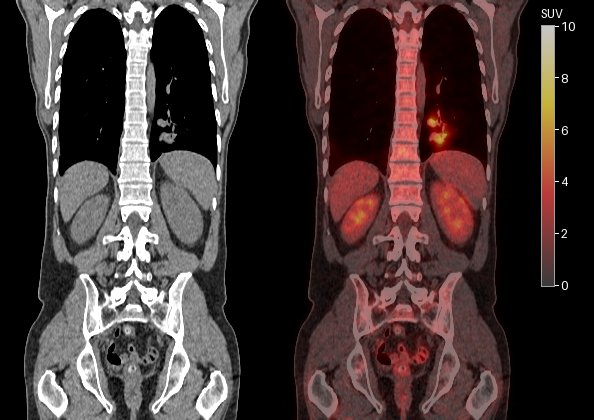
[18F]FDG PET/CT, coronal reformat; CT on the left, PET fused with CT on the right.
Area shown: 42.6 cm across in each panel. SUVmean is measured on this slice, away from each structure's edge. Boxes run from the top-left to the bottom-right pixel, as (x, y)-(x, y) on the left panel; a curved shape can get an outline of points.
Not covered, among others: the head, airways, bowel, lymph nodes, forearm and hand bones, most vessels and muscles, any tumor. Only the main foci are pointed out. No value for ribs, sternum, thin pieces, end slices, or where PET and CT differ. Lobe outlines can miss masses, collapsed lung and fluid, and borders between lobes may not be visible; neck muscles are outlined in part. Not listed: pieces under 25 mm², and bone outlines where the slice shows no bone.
The plane lies in the back part of the trunk.
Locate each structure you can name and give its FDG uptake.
On this slice:
- Left kidney: (161, 184)-(202, 243); SUVmean 3.3
- Right kidney: (71, 195)-(108, 243); SUVmean 3.5
- Liver: (59, 161)-(108, 222); SUVmean 2.4
- Left lower lobe: (149, 54)-(216, 166); SUVmean 0.6
- Right lower lobe: (59, 45)-(125, 173); SUVmean 0.5
- Left upper lobe: (151, 6)-(209, 74); SUVmean 0.5
- Right upper lobe: (65, 9)-(124, 55); SUVmean 0.5
- Spleen: (159, 150)-(214, 209); SUVmean 2.2
- Aorta: (146, 64)-(155, 113)
- Left deep back muscles: (146, 262)-(166, 273) and (141, 0)-(152, 5)
- Right deep back muscles: (100, 257)-(123, 288) and (118, 0)-(132, 8); SUVmean 0.7
- Left gluteus maximus: outline (212, 326) (220, 337) (225, 353) (227, 354) (227, 361) (225, 363) (219, 353) (219, 343) (217, 337) (212, 333)
- Right gluteus maximus: (38, 313)-(61, 363); SUVmean 0.7
- Left gluteus medius: (184, 279)-(223, 368); SUVmean 0.7
- Right gluteus medius: outline (74, 279) (80, 279) (84, 287) (84, 306) (80, 327) (75, 335) (61, 341) (61, 348) (53, 365) (48, 370) (47, 368) (43, 370) (41, 366) (53, 345) (62, 338) (62, 332) (67, 321) (64, 304) (71, 289) (74, 288); SUVmean 0.7
- Left gluteus minimus: (189, 349)-(194, 355)
- Left psoas: (151, 193)-(167, 239); SUVmean 0.9
- Right psoas: (102, 197)-(117, 233); SUVmean 0.9
- Left hip bone: outline (182, 272) (190, 272) (191, 274) (186, 279) (181, 291) (181, 321) (183, 322) (181, 348) (186, 354) (188, 368) (177, 391) (168, 396) (154, 413) (151, 407) (165, 389) (168, 364) (176, 342) (174, 337) (167, 333) (167, 322) (171, 310) (170, 300) (168, 299) (170, 294) (168, 292); SUVmean 1.2
- Right hip bone: outline (80, 274) (87, 274) (97, 292) (96, 314) (99, 331) (90, 336) (87, 342) (93, 354) (101, 395) (111, 405) (110, 411) (107, 411) (95, 394) (83, 385) (76, 368) (77, 358) (86, 346) (83, 321) (87, 294) (79, 276); SUVmean 1.3
- Sacrum: (98, 292)-(146, 331) and (141, 291)-(169, 331); SUVmean 1.5
- Left femur: (196, 369)-(226, 419); SUVmean 0.5
- Right femur: (38, 369)-(66, 415); SUVmean 0.5
- Left scapula: outline (203, 0) (222, 0) (224, 6) (221, 29) (227, 79) (226, 102) (221, 96) (225, 69) (221, 57) (220, 21) (214, 9) (206, 5); SUVmean 1.4
- Right scapula: outline (45, 4) (46, 6) (52, 7) (53, 9) (59, 9) (60, 7) (62, 7) (63, 9) (62, 14) (59, 14) (51, 22) (50, 28) (50, 63) (48, 84) (48, 95) (50, 97) (50, 102) (48, 108) (46, 108) (45, 104) (45, 88) (48, 78) (50, 41) (49, 22) (46, 16); SUVmean 1.2
- Vertebrae (parts of 16 levels): (129, 2)-(146, 12) and (142, 11)-(150, 23) and (123, 13)-(133, 23) and (127, 30)-(148, 46) and (127, 47)-(147, 63) and (126, 62)-(145, 78) and (125, 79)-(144, 93) and (125, 94)-(145, 108) and (124, 111)-(146, 125) and (123, 124)-(147, 141) and (120, 142)-(148, 160) and (118, 163)-(150, 181) and (118, 184)-(152, 203) and (121, 206)-(150, 220) and outline (123, 227) (127, 227) (132, 242) (131, 252) (126, 260) (123, 258) (123, 239) (113, 239) (108, 243) (102, 241) (104, 236) (116, 236) and (135, 227)-(157, 260) and (117, 251)-(122, 260) and (146, 251)-(148, 261) and outline (133, 259) (136, 262) (136, 267) (142, 276) (140, 278) (139, 276) (137, 276) (134, 269) (129, 275) (125, 275) and (147, 272)-(150, 280) and (135, 279)-(153, 293) and (114, 281)-(131, 293); SUVmean 3.0 outside the foci
- Right ribs: (74, 7)-(86, 16) and (113, 9)-(121, 18) and (64, 22)-(72, 35) and (123, 28)-(127, 36) and (59, 43)-(66, 57) and (56, 66)-(61, 81) and (55, 86)-(59, 102) and (53, 112)-(56, 128) and (52, 137)-(56, 153) and (53, 159)-(56, 175) and (54, 187)-(56, 201)
- Left ribs: (185, 4)-(197, 12) and (154, 7)-(161, 16) and (198, 19)-(207, 31) and (148, 28)-(152, 36) and (206, 39)-(211, 53) and (209, 62)-(213, 74) and (212, 84)-(216, 100) and (215, 111)-(219, 125) and (217, 135)-(219, 151) and (217, 165)-(219, 179) and (212, 199)-(216, 207)
On PET there is increased uptake at (169, 191)-(180, 201), (174, 208)-(179, 218) and (181, 219)-(191, 228), in or next to the left kidney (highest among them: peak SUV 5.1 in this picture). Increased uptake in or close to the right kidney lies at (80, 208)-(95, 224) and (87, 199)-(103, 207); highest among them: peak SUV 5.7 in this picture.
Focal uptake in the left lung field, in or next to the left lower lobe, at (157, 114)-(180, 147): peak SUV 6.4 in this picture. Focal uptake in the spine, at (128, 146)-(138, 155): peak SUV 4.7 in this picture. A focus of increased uptake lies in the spine, at (128, 169)-(131, 171); peak SUV 4.3 in this picture. There is a focus of increased uptake in the spine (peak SUV 4.1 in this picture), at (124, 174)-(127, 177).